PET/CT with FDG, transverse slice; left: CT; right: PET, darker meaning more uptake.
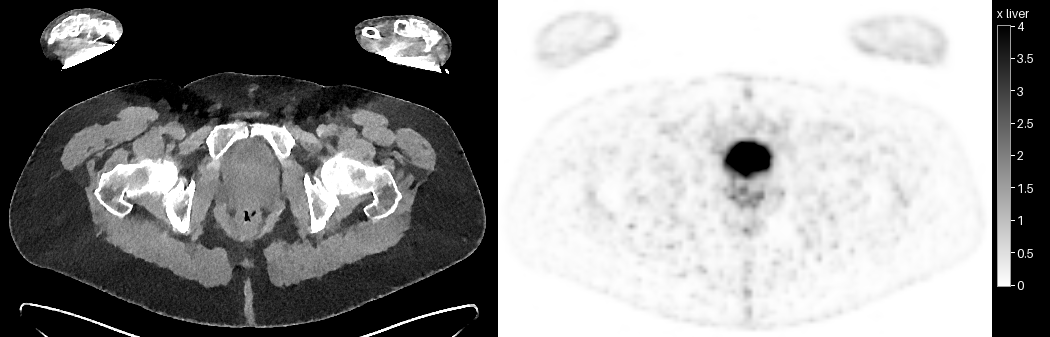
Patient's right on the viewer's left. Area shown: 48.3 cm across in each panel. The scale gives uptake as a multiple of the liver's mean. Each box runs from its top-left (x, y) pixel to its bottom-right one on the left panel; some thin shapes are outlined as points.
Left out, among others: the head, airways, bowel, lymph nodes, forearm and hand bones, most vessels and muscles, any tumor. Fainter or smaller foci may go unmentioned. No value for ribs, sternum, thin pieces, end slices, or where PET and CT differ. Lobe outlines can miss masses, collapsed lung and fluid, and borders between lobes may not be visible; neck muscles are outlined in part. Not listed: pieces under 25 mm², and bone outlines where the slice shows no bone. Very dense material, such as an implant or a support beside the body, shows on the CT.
The slice passes through the pelvis.
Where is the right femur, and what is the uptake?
At (95, 158) to (179, 216); mean uptake 0.2 times the liver's.
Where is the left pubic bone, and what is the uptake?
At (252, 123) to (294, 157); mean uptake 0.7 times the liver's.
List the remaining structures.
Left iliopsoas: (339, 129) to (373, 160); mean uptake 0.3 times the liver's
Right pubic bone: (207, 122) to (246, 161); mean uptake 0.8 times the liver's
Urinary bladder: (227, 140) to (274, 171); peak above 4 times the liver's mean, the top of the scale
Right acetabulum and ischium: (164, 182) to (194, 233); mean uptake 0.4 times the liver's
Right femoral vein: (172, 126) to (184, 138)
Right gluteus maximus: (98, 215) to (228, 285); mean uptake 0.3 times the liver's
Left acetabulum and ischium: (304, 174) to (338, 233); mean uptake 0.4 times the liver's
Right iliopsoas: (134, 129) to (165, 154); mean uptake 0.2 times the liver's
Left femoral vein: (317, 126) to (328, 137)
Left femoral artery: (329, 124) to (336, 134)
Left gluteus maximus: (269, 216) to (405, 285); mean uptake 0.2 times the liver's
Left femur: (321, 154) to (401, 219) and (412, 60) to (424, 67); mean uptake 0.2 times the liver's
Right femoral artery: (165, 126) to (171, 131)